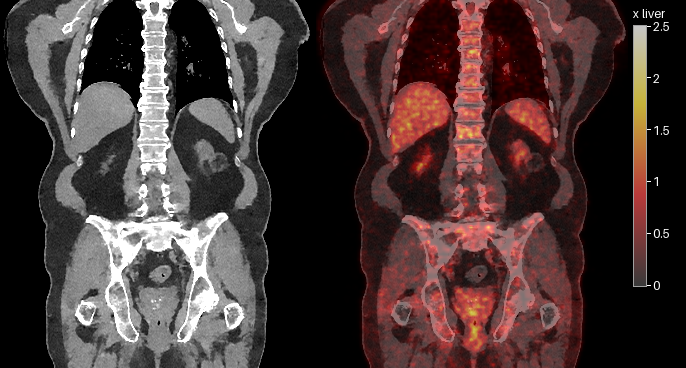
PET/CT with FDG, coronal slice; left: CT; right: fused PET/CT.
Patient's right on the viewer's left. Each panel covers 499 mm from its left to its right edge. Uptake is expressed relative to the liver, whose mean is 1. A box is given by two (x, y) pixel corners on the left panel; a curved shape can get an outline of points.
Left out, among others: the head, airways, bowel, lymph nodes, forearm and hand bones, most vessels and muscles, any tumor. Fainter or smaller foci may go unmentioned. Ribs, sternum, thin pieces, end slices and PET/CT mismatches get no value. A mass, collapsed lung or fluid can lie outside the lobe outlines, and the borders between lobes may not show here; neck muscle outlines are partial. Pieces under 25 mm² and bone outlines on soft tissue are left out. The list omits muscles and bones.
The plane lies in the back part of the trunk.
The left kidney is at (196, 139)-(212, 160). The liver is at (74, 80)-(132, 150), mean uptake on this slice 1.0 times the whole liver's mean. Left lower lobe (168, 3)-(232, 112): mean uptake 0.3 times the liver's. Right lower lobe, (81, 16)-(142, 104), mean uptake 0.3 times the liver's. The left upper lobe is at outline (179, 0) (199, 1) (207, 10) (211, 22) (201, 10) (194, 8) (191, 5) (177, 2). The right upper lobe is at (94, 0)-(139, 28), mean uptake 0.2 times the liver's. Spleen (189, 98)-(234, 142): mean uptake 0.8 times the liver's.